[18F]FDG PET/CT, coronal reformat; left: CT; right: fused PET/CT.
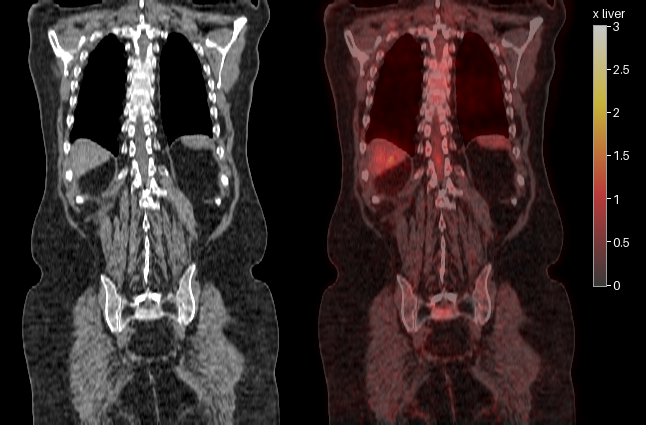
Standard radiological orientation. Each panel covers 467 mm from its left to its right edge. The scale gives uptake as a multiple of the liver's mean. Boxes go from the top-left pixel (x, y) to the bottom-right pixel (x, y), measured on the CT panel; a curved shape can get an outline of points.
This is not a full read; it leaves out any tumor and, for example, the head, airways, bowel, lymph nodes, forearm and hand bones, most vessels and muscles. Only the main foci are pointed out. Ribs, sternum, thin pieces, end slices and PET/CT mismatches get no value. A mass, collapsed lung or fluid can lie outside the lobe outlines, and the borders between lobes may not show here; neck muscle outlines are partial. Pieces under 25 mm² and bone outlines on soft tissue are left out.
The plane lies in the back part of the trunk.
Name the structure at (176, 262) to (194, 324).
Left ilium, mean uptake 0.4 times the liver's.
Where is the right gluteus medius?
At (97, 287) to (104, 302).
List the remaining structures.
Spleen: (181, 134) to (213, 149); mean uptake 0.6 times the liver's
Left scapula: outline (237, 19) (245, 19) (245, 21) (241, 30) (238, 31) (238, 36) (235, 37) (232, 46) (224, 56) (220, 72) (220, 83) (217, 86) (222, 56) (220, 50) (216, 49) (215, 46) (206, 46) (206, 41) (216, 44) (217, 47) (227, 47) (233, 36) (234, 22)
Left gluteus medius: (192, 275) to (202, 299)
Left upper lobe: (161, 34) to (197, 61); mean uptake 0.3 times the liver's
Sacrum: (119, 287) to (180, 330); mean uptake 0.3 times the liver's
Vertebrae (parts of 17 levels): (140, 0) to (142, 8) and (140, 16) to (143, 21) and (137, 22) to (149, 30) and (123, 28) to (140, 40) and (147, 28) to (159, 36) and (134, 41) to (138, 55) and (146, 44) to (152, 61) and (132, 59) to (152, 74) and (130, 75) to (150, 90) and (130, 91) to (150, 108) and (128, 109) to (138, 121) and (140, 109) to (150, 121) and (128, 125) to (134, 136) and (144, 125) to (149, 133) and (146, 137) to (151, 152) and (130, 141) to (134, 155) and (149, 159) to (155, 174) and (131, 162) to (140, 186) and (151, 178) to (165, 196) and (131, 181) to (135, 190) and (139, 191) to (153, 208) and (154, 203) to (159, 208) and (143, 212) to (149, 230) and (145, 234) to (148, 252) and (144, 253) to (148, 271) and (144, 272) to (146, 280); mean uptake 0.8 times the liver's
Right deep back muscles: (100, 197) to (142, 293) and (120, 6) to (138, 27); mean uptake 0.3 times the liver's
Left gluteus maximus: (179, 284) to (242, 424); mean uptake 0.3 times the liver's
Right scapula: outline (49, 31) (54, 31) (61, 50) (75, 50) (80, 43) (81, 37) (84, 37) (84, 43) (77, 52) (73, 53) (66, 66) (67, 74) (64, 74) (62, 59) (59, 55) (56, 55) (51, 46)
Left deep back muscles: (150, 200) to (187, 286) and (146, 3) to (164, 27); mean uptake 0.3 times the liver's
Left ribs: (161, 31) to (166, 36) and (194, 44) to (202, 55) and (154, 44) to (158, 52) and (152, 59) to (155, 68) and (204, 66) to (209, 74) and (151, 75) to (153, 80) and (209, 81) to (213, 90) and (151, 91) to (153, 99) and (209, 94) to (215, 102) and (211, 106) to (216, 118) and (151, 106) to (153, 115) and (151, 122) to (155, 130) and (213, 125) to (219, 136) and (153, 141) to (160, 149) and (217, 147) to (223, 158) and (159, 166) to (167, 174) and (222, 175) to (227, 186) and (217, 197) to (220, 205)
Right lower lobe: (70, 56) to (126, 155); mean uptake 0.3 times the liver's
Right upper lobe: (89, 34) to (123, 58); mean uptake 0.4 times the liver's
Right gluteus maximus: (70, 291) to (124, 424); mean uptake 0.3 times the liver's
Right ilium: (101, 275) to (120, 330); mean uptake 0.4 times the liver's
Right ribs: (113, 28) to (121, 33) and (90, 31) to (100, 40) and (126, 44) to (129, 49) and (81, 53) to (86, 61) and (128, 56) to (132, 65) and (75, 69) to (80, 77) and (127, 72) to (131, 80) and (71, 81) to (76, 90) and (127, 91) to (129, 96) and (70, 97) to (75, 105) and (124, 106) to (129, 115) and (67, 116) to (72, 127) and (122, 125) to (126, 130) and (64, 144) to (69, 152) and (122, 144) to (126, 152) and (119, 169) to (126, 177) and (66, 172) to (70, 180) and (76, 197) to (82, 202)
Liver: (71, 137) to (110, 174); here 1.0 times the whole liver's mean
Left lower lobe: (160, 59) to (210, 143); mean uptake 0.3 times the liver's